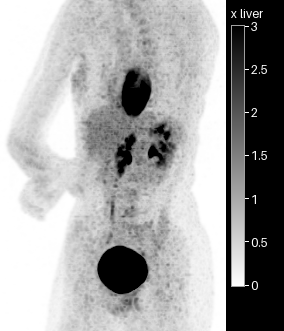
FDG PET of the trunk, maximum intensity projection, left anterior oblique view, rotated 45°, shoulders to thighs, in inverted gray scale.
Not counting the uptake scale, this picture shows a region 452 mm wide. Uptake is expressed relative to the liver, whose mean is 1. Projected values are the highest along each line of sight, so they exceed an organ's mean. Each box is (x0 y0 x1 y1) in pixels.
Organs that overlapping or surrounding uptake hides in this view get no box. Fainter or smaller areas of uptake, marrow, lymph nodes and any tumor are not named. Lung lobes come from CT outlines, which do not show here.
Heart (100 61 150 128): peak above 3 times the liver's mean, the top of the scale. Liver (82 106 152 188): projected value about 1.5 x the liver's mean. Left kidney (140 119 178 181): peak above 3 times the liver's mean, the top of the scale. Right kidney (106 135 139 189): peak above 3 times the liver's mean, the top of the scale. Urinary bladder, (95 254 149 296), peak above 3 times the liver's mean, the top of the scale.
Further areas of uptake project over the abdomen or pelvis at (96 245 146 268); peak above 3 times the liver's mean, the top of the scale.